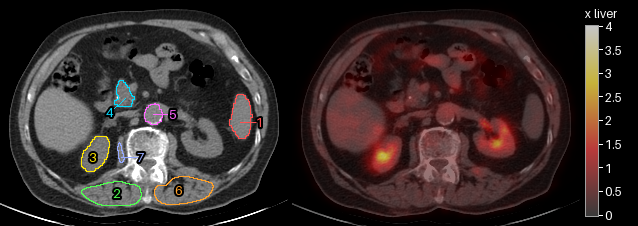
[18F]FDG PET/CT, axial view; left: CT; right: fused PET/CT.
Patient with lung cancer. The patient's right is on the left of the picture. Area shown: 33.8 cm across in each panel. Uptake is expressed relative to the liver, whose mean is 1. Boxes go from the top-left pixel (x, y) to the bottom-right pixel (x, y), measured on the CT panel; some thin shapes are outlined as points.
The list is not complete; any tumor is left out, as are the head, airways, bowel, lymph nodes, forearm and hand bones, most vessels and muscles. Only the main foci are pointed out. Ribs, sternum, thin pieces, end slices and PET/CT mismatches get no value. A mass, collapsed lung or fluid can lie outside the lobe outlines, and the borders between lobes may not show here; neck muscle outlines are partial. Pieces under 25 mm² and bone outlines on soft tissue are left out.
Abdomen.
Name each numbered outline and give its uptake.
1: spleen
2: right deep back muscles, mean uptake 0.3 times the liver's
3: right kidney, mean uptake 1.8 times the liver's
4: pancreas, mean uptake 0.4 times the liver's
5: aorta, mean uptake 0.8 times the liver's
6: left deep back muscles, mean uptake 0.3 times the liver's
7: right psoas
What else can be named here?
Left kidney: (181, 118) to (222, 157); mean uptake 1.2 times the liver's
Liver: (34, 87) to (91, 152); here 0.5 times the whole liver's mean
Inferior vena cava: (121, 110) to (130, 116)
Left psoas: (171, 140) to (174, 160)
Vertebrae (parts of two levels): (116, 128) to (166, 182) and (151, 172) to (159, 180) and (135, 173) to (140, 180) and (143, 193) to (150, 202); mean uptake 0.5 times the liver's
Right ribs: (25, 127) to (29, 139) and (49, 171) to (58, 178)
Left ribs: (243, 74) to (250, 79) and (255, 94) to (259, 103) and (255, 131) to (259, 144) and (228, 165) to (240, 172)
On PET there is increased uptake at (201, 140) to (208, 146), in or next to the left kidney (peak uptake 2.6 times the liver's mean). Increased uptake in or close to the right kidney lies at (85, 151) to (98, 161); peak uptake 3.1 times the liver's mean.